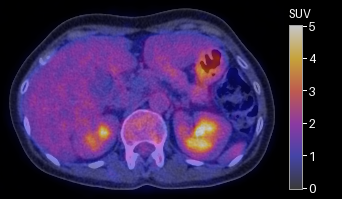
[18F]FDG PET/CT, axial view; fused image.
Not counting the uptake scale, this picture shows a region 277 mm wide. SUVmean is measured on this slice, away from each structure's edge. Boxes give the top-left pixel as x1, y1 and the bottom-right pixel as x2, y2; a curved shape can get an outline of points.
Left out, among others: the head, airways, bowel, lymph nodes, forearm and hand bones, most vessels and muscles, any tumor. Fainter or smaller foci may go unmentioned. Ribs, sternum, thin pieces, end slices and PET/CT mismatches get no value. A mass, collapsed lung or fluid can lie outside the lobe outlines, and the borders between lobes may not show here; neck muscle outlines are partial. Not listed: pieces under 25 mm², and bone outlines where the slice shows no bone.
The slice passes through the abdomen.
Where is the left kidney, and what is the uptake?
At x1=173 y1=111 x2=231 y2=159; SUVmean 2.9.
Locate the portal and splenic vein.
At x1=133 y1=77 x2=147 y2=87 and x1=181 y1=96 x2=187 y2=102.
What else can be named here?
Left deep back muscles: x1=153 y1=160 x2=206 y2=181; SUVmean 0.6
Aorta: x1=148 y1=91 x2=169 y2=111; SUVmean 1.7
Right kidney: x1=73 y1=114 x2=118 y2=158; SUVmean 2.5
Right deep back muscles: x1=96 y1=162 x2=141 y2=181; SUVmean 0.8
Left adrenal gland: x1=175 y1=102 x2=186 y2=107
Liver: x1=28 y1=36 x2=135 y2=161 and x1=144 y1=31 x2=215 y2=68; SUVmean 1.8
Left ribs: x1=236 y1=56 x2=246 y2=67 and x1=253 y1=82 x2=258 y2=91 and x1=256 y1=117 x2=261 y2=133 and x1=230 y1=156 x2=241 y2=165 and x1=187 y1=160 x2=203 y2=164
Pancreas: x1=148 y1=68 x2=207 y2=104; SUVmean 2.0
Stomach: x1=195 y1=46 x2=227 y2=84; SUVmean 2.8
Inferior vena cava: x1=112 y1=91 x2=140 y2=107; SUVmean 1.4
Spleen: x1=222 y1=143 x2=244 y2=159
Right ribs: x1=21 y1=80 x2=27 y2=93 and x1=24 y1=117 x2=29 y2=133 and x1=45 y1=154 x2=58 y2=164 and x1=88 y1=162 x2=101 y2=167
Vertebra: x1=120 y1=110 x2=167 y2=169; SUVmean 2.2
Increased uptake in or close to the left kidney lies at x1=188 y1=123 x2=213 y2=148; peak above SUV 5, the top of the scale. On PET there is increased uptake at x1=100 y1=128 x2=106 y2=135, in or next to the right kidney (peak SUV 4.8 in this picture).